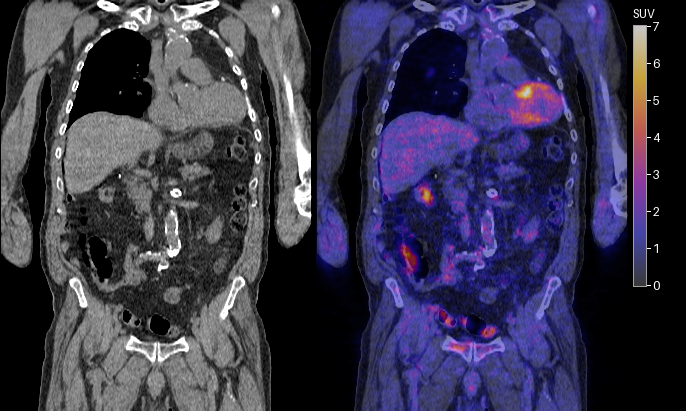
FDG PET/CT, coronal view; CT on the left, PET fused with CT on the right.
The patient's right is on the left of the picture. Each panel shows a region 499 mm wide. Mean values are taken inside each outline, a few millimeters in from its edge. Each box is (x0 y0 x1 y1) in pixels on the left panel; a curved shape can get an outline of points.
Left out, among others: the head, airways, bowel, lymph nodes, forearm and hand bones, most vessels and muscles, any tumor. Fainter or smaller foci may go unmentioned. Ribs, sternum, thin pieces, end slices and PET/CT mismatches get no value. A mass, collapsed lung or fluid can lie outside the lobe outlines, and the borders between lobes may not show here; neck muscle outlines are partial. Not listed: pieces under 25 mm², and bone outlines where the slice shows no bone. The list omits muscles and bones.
The plane lies in the middle of the trunk.
Left adrenal gland at (191 184 198 192). The left kidney is at (204 216 222 243). Liver (63 113 160 192): SUVmean 1.8. Right lower lobe, (68 83 142 125), SUVmean 0.3. Right middle lobe, (90 79 150 110), SUVmean 0.5. The right upper lobe is at (80 30 149 83), SUVmean 0.5. Pancreas (129 182 151 213) and (182 165 210 177): SUVmean 1.5. Stomach (172 131 213 159): SUVmean 1.3. Myocardium, outline 211,81 229,83 241,94 246,112 238,123 219,125 218,127 202,125 190,112 190,109 203,109 209,116 218,120 232,120 239,115 241,112 240,103 235,94 227,87 218,87 207,97 200,93 200,86, SUVmean 3.7. Right atrium, (149 92 187 127), SUVmean 1.3. Left ventricle, (190 88 240 119), SUVmean 2.6. The right ventricle is at (183 113 201 127), SUVmean 1.4. Aorta (164 38 190 72) and (165 201 180 250) and (172 81 194 104): SUVmean 1.5. Left common iliac artery at (158 259 168 269). Left iliac artery: (190 315 198 322). The right common iliac artery is at (134 251 165 265), SUVmean 1.6. Right iliac artery at (113 304 121 318). Left external iliac or femoral vein: (191 323 198 337). Right external iliac or femoral vein at (115 319 120 333). Portal and splenic vein outline 134,160 135,162 133,168 146,169 150,173 148,177 146,175 135,174 132,169 127,166 129,161 and (188 175 193 179): SUVmean 1.2. The pulmonary artery is at (179 58 210 83), SUVmean 1.1.
There is increased uptake outside the named organs at (106 190 115 202), (87 251 93 258), (175 328 176 333), (130 319 132 322), (96 261 98 264) and (166 332 168 335) (brightest of these: peak SUV 6.5 in this picture).